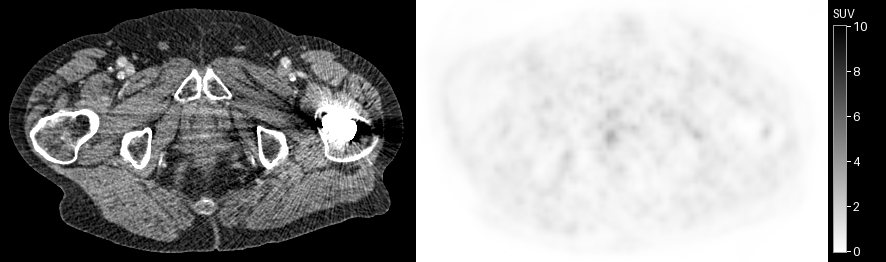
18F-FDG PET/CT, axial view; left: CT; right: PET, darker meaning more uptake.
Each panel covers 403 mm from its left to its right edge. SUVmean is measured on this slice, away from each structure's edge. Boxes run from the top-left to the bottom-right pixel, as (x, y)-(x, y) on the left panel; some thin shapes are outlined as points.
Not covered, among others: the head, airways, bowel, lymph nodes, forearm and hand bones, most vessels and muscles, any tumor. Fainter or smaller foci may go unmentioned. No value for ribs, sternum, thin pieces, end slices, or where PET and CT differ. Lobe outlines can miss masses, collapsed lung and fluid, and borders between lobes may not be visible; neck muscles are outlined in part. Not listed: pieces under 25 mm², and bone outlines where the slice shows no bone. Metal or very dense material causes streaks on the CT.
Pelvic level.
| Structure | Location | Uptake |
|---|---|---|
| left gluteus maximus | (225, 172)-(369, 227) | SUVmean 0.7 |
| right gluteus maximus | (68, 168)-(184, 238) | SUVmean 0.7 |
| left iliopsoas | (308, 85)-(322, 99) | - |
| right iliopsoas | (82, 74)-(110, 102) | SUVmean 0.6 |
| left hip bone | (257, 126)-(289, 170) | SUVmean 0.5 |
| left pubic bone | (203, 68)-(230, 101) | SUVmean 0.8 |
| right ischium | (120, 128)-(152, 168) | SUVmean 0.5 |
| right pubic bone | (176, 69)-(201, 102) | SUVmean 0.9 |
| coccyx or lowest sacrum | (197, 199)-(213, 213) | - |
| left femur | (319, 108)-(376, 161) | SUVmean 0.4 |
| right femur | (30, 109)-(98, 163) | SUVmean 0.6 |